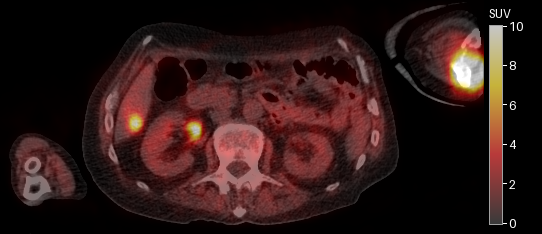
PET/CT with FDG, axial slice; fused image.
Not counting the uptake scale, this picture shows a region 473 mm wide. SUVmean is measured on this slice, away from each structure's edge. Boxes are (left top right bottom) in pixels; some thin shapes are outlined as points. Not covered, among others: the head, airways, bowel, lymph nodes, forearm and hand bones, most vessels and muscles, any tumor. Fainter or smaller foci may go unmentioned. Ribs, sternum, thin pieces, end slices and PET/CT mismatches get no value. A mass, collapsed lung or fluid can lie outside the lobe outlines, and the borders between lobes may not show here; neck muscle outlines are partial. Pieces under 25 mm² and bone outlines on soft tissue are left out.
Abdominal level.
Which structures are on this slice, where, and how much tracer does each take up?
Left kidney (284 132 332 177): SUVmean about 2.0. Right kidney, (141 111 192 176), SUVmean about 2.2. The liver is at (115 63 154 140). The pancreas is at (209 88 235 105), SUVmean about 1.7. The spleen is at (346 120 368 159), SUVmean about 1.7. Aorta (243 100 263 119): SUVmean about 1.6. The inferior vena cava is at (210 108 229 120). Left deep back muscles, (246 185 300 214), SUVmean about 1.5. The right deep back muscles are at (175 188 234 214), SUVmean about 1.5. Left psoas: (264 141 271 168). The right psoas is at (206 144 212 165). The left humerus is at (450 27 480 74), SUVmean about 1.2. The vertebrae (parts of two levels) are at (201 124 279 193) and (235 208 245 216), SUVmean about 2.3. Right ribs: (106 94 112 110) and (106 114 112 131) and (109 144 117 160) and (136 181 146 188). Left ribs: (367 98 377 114) and (372 131 379 143) and (357 154 365 168) and (327 183 339 190).
On PET there is increased uptake at (185 121 202 142), in or next to the right kidney (peak over SUV 10, where the scale ends).
Focal uptake in the left arm or shoulder, at (449 45 483 94): peak over SUV 10, where the scale ends. There is a focus of increased uptake over the liver (peak SUV 9.9 in this picture), at (127 112 142 132).